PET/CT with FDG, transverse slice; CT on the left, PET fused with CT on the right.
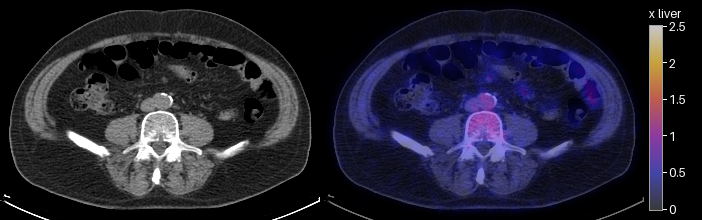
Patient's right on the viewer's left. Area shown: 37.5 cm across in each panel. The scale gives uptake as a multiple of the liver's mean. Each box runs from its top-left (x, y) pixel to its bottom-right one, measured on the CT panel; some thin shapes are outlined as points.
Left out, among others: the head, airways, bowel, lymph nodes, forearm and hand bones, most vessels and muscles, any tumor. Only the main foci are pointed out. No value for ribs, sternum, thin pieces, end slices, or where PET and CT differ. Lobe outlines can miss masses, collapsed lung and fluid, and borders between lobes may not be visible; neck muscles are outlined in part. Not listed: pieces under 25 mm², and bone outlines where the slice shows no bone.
Lower abdomen, at the iliac crests.
Anatomy and uptake:
Aorta: (158, 94) to (171, 107)
IVC: (140, 98) to (156, 111)
Left paraspinal muscles: (164, 156) to (211, 193); about 0.3 x liver
Right paraspinal muscles: (107, 157) to (150, 193); about 0.3 x liver
Left psoas muscle: (181, 115) to (210, 145); about 0.4 x liver
Right psoas muscle: (107, 116) to (136, 144); about 0.4 x liver
Left iliac bone: (221, 142) to (245, 155)
Right iliac bone: (71, 134) to (105, 154)
Vertebrae (parts of two levels): (123, 111) to (201, 160) and (167, 154) to (174, 161) and (152, 169) to (159, 183); about 0.8 x liver